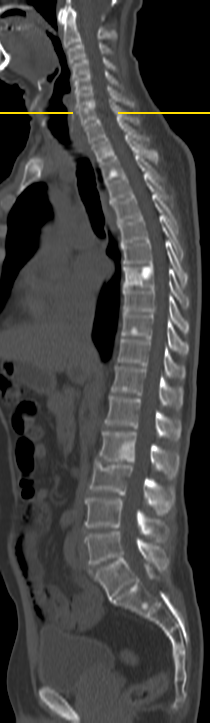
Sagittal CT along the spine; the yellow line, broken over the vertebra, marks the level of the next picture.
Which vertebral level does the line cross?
The line crosses the C7 vertebral body.
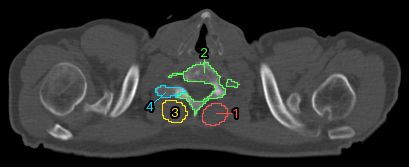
Axial CT, bone window.
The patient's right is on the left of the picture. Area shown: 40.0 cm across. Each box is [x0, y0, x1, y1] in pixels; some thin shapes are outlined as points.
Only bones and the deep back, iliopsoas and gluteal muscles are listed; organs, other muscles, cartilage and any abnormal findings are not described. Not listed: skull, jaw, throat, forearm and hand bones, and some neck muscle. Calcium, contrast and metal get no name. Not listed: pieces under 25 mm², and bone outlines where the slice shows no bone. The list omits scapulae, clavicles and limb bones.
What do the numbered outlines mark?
1: left paraspinal muscles
2: C7
3: right paraspinal muscles
4: T1